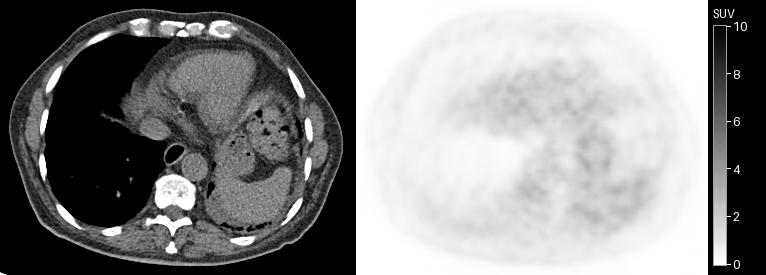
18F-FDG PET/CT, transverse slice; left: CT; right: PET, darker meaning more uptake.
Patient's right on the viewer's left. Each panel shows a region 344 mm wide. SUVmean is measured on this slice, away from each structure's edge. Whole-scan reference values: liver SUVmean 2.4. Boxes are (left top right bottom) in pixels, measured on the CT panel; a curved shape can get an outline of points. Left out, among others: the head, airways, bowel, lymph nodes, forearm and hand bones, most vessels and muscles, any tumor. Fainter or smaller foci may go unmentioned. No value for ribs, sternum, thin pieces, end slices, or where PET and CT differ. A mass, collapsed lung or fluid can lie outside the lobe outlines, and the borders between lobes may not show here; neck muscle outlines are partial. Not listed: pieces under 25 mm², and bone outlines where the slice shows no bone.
Lower chest and upper abdomen.
| Structure | Location | Uptake |
|---|---|---|
| liver | (129 98 141 115) | - |
| lower lobe of the right lung | (45 113 165 226) | mean SUV 0.6, well below the liver |
| middle lobe of the right lung | (45 35 166 131) | mean SUV 0.5, well below the liver |
| spleen | (216 167 292 223) | mean SUV 2.1, similar to the liver |
| stomach with its contents | (216 130 255 175) and (247 123 254 131) | mean SUV 2.2, similar to the liver |
| heart muscle | (201 55 255 125) | - |
| right ventricle | (167 52 237 102) | mean SUV 1.6, below the liver |
| aorta | (181 153 208 180) | mean SUV 1.7, below the liver |
| IVC | (139 118 168 138) | mean SUV 1.5, below the liver |
| left paraspinal muscles | (178 227 226 252) | mean SUV 1.0 |
| right paraspinal muscles | (121 226 168 248) | mean SUV 1.1 |
| sternum | (176 25 189 36) | - |
| vertebrae (parts of two levels) | (155 176 194 208) and (147 216 191 235) and (167 243 175 252) | mean SUV 2.1 |
| right ribs | (90 35 101 41) and (47 66 61 91) and (41 109 48 132) and (39 153 44 178) and (56 204 80 228) and (102 227 120 234) | - |
| left ribs | (287 67 303 95) and (306 118 311 140) and (306 158 311 178) and (283 198 302 223) and (231 236 254 243) | - |